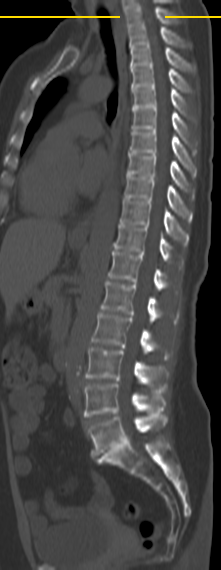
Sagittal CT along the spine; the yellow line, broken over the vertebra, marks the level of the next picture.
The slice is at T1.
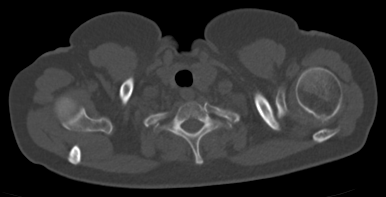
Axial CT, bone window.
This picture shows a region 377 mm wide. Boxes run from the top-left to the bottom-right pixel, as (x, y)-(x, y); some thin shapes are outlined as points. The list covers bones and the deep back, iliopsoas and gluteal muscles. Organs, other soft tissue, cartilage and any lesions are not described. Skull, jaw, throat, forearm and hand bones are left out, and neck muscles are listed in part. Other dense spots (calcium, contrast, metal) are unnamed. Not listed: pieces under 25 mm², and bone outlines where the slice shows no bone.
[{"structure": "T1 vertebra", "location": "outline (187, 102) (197, 102) (210, 119) (231, 123) (228, 129) (216, 127) (200, 137) (198, 155) (201, 163) (196, 163) (195, 153) (183, 136) (171, 130) (155, 130) (156, 123) (166, 125) (172, 122) (179, 107)"}, {"structure": "left 1st rib", "location": "(212, 109)-(238, 121)"}, {"structure": "right 1st rib", "location": "(143, 114)-(163, 126)"}, {"structure": "left clavicle", "location": "(255, 93)-(281, 130)"}, {"structure": "right clavicle", "location": "(120, 76)-(133, 105)"}, {"structure": "left humerus", "location": "(296, 67)-(342, 121)"}, {"structure": "right humerus", "location": "(54, 95)-(81, 123)"}, {"structure": "left scapula", "location": "(275, 90)-(290, 121) and (313, 128)-(336, 142)"}, {"structure": "right scapula", "location": "(62, 107)-(112, 133) and (67, 145)-(81, 163)"}, {"structure": "left deep back muscles", "location": "(201, 133)-(226, 156)"}, {"structure": "right deep back muscles", "location": "(158, 136)-(188, 158)"}]